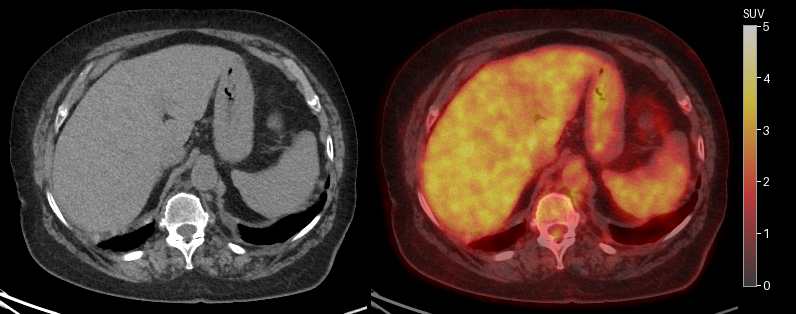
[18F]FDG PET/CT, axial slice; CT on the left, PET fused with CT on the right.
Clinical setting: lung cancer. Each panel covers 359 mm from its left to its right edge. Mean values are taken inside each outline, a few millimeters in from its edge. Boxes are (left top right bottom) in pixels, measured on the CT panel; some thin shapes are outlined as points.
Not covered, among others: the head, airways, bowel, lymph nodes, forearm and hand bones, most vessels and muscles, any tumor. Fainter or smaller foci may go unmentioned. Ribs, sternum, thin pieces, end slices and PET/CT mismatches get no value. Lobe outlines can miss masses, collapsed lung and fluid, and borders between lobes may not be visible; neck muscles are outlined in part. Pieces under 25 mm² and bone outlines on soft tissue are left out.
Lower chest and upper abdomen.
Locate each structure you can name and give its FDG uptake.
| Structure | Location | Uptake |
|---|---|---|
| right adrenal gland | (157 169 164 180) | - |
| liver | (52 44 242 231) | SUVmean about 3.0 |
| left lower lobe | outline 322,195 325,199 321,210 287,239 254,243 243,239 240,234 240,226 265,229 283,218 307,211 322,199 | SUVmean about 0.9 |
| right lower lobe | (100 224 152 250) | - |
| spleen | (231 131 318 216) | SUVmean about 2.4 |
| stomach | (213 64 253 162) | SUVmean about 2.4 |
| aorta | (191 164 216 190) | SUVmean about 2.3 |
| inferior vena cava | (160 146 184 166) | SUVmean about 2.2 |
| left deep back muscles | (194 244 248 274) | SUVmean about 0.8 |
| right deep back muscles | (120 245 182 278) | SUVmean about 0.8 |
| vertebrae (parts of two levels) | (162 194 207 241) and outline 199,238 203,240 192,251 189,260 191,268 187,268 185,255 169,242 189,244 | SUVmean about 2.4 |
| right ribs | (55 115 64 129) and (47 193 66 225) and (124 252 142 259) | - |
| left ribs | (312 102 320 110) and (327 138 332 159) and (293 217 318 240) and (228 244 243 252) | - |